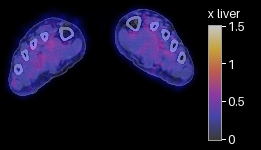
FDG PET/CT, transverse slice; fused image.
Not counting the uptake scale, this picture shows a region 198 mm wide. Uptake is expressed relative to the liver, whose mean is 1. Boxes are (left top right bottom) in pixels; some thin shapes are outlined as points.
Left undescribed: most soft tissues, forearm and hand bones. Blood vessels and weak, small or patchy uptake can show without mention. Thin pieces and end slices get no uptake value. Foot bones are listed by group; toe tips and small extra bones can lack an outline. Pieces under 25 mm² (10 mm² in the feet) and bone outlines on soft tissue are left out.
The slice passes through the ankles or feet.
Structures:
- Left metatarsal bones: outline 155,21 160,24 161,28 166,28 170,37 178,42 178,50 183,51 186,55 186,61 183,64 178,61 178,53 171,52 170,42 162,38 161,30 150,29 151,22 and (127 16 141 30)
- Right metatarsal bones: (21 31 48 61) and (58 27 74 40) and (13 64 21 75)